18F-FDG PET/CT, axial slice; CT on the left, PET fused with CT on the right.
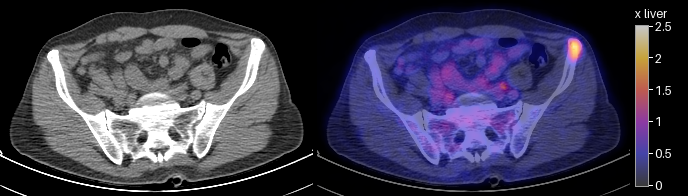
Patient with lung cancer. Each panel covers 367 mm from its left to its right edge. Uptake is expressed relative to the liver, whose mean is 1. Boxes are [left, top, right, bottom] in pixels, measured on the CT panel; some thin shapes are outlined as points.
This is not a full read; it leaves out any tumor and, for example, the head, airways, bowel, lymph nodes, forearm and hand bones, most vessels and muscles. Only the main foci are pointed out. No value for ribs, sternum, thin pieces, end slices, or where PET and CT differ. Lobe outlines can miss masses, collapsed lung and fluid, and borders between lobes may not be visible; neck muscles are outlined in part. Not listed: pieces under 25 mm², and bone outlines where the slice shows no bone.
Pelvis.
Left iliac artery at [191, 91, 200, 98]. Right iliac artery at [114, 73, 124, 89]. Left iliac vein: [157, 83, 186, 100]. The right iliac vein is at [113, 90, 125, 101]. The left paraspinal muscles are at [169, 156, 187, 165]. Right paraspinal muscles, [130, 159, 155, 173], about 0.4 x liver. Left gluteus maximus, [202, 126, 267, 168], about 0.2 x liver. Right gluteus maximus, outline 49,133 62,135 88,146 123,173 100,171 56,150 46,139, about 0.3 x liver. Left gluteus medius [217, 66, 277, 137]: about 0.3 x liver. The right gluteus medius is at outline 36,83 43,86 49,100 61,112 91,133 94,139 92,142 48,129 35,119 32,96, about 0.3 x liver. The left gluteus minimus is at [247, 80, 258, 94]. Right gluteus minimus at outline 47,69 52,74 56,93 75,115 62,110 50,100 45,81. The left iliacus muscle is at outline 246,53 249,56 249,65 240,86 223,101 210,100 209,96 235,72, about 0.2 x liver. The left psoas muscle is at [189, 65, 214, 90], about 0.2 x liver. Right iliopsoas muscle [66, 70, 116, 113]: about 0.3 x liver. The left iliac bone is at outline 253,39 259,39 264,45 255,78 229,106 212,135 207,151 198,157 193,149 193,141 196,128 204,117 206,105 221,106 238,91 248,72, about 0.5 x liver outside the focus. The right iliac bone is at outline 52,50 57,51 65,87 74,103 90,115 104,113 106,129 121,150 119,164 107,156 85,120 60,96 53,67 47,57, about 0.6 x liver. Sacrum [107, 104, 204, 161]: about 0.7 x liver. The vertebra is at [144, 93, 162, 97].
There is a focus of increased uptake in the left iliac bone (up to 2.2 x liver), at [255, 44, 259, 50].